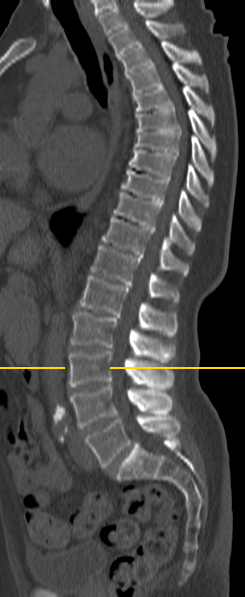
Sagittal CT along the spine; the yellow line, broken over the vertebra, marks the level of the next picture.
Level: L3.
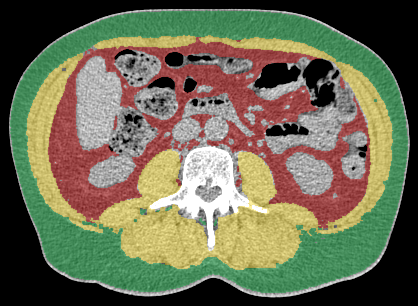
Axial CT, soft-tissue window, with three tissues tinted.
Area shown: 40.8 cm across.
Tissue areas on this L3 slice:
Green: subcutaneous fat, 258 cm²
Red: visceral fat, 183 cm²
Yellow: skeletal muscle, 217 cm²